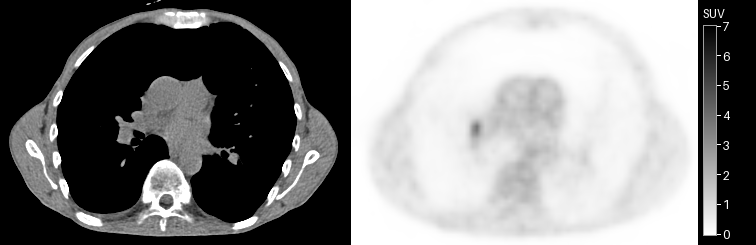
FDG PET/CT, transverse slice; left: CT; right: PET, darker meaning more uptake.
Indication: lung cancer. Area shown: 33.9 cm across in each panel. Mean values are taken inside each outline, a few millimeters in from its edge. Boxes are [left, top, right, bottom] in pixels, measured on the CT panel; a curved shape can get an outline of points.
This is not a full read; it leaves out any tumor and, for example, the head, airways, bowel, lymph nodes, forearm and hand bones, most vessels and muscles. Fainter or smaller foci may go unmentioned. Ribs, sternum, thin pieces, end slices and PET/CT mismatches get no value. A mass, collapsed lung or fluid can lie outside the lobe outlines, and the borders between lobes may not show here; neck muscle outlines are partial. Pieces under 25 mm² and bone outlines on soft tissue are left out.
The slice passes through the chest.
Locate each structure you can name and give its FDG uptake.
[{"structure": "left lower lobe", "location": "[191, 123, 294, 221]", "uptake": "SUVmean about 0.4"}, {"structure": "right lower lobe", "location": "[59, 137, 167, 213]", "uptake": "SUVmean about 0.4"}, {"structure": "right middle lobe", "location": "[57, 88, 135, 141]", "uptake": "SUVmean about 0.4"}, {"structure": "left upper lobe", "location": "[212, 38, 294, 140] and [206, 29, 209, 39]", "uptake": "SUVmean about 0.3"}, {"structure": "right upper lobe", "location": "[65, 45, 155, 107]", "uptake": "SUVmean about 0.2"}, {"structure": "left atrium", "location": "[169, 123, 196, 141]"}, {"structure": "aorta", "location": "[148, 75, 180, 108] and [178, 149, 202, 174]", "uptake": "SUVmean about 1.4"}, {"structure": "pulmonary artery", "location": "[175, 78, 208, 114] and [129, 118, 160, 131]", "uptake": "SUVmean about 1.5"}, {"structure": "left deep back muscles", "location": "[169, 219, 205, 233]", "uptake": "SUVmean about 0.9"}, {"structure": "right deep back muscles", "location": "[129, 217, 159, 231]", "uptake": "SUVmean about 0.8"}, {"structure": "left scapula", "location": "[277, 150, 318, 198]"}, {"structure": "right scapula", "location": "[26, 140, 57, 188]"}, {"structure": "sternum", "location": "[169, 12, 204, 27]"}, {"structure": "vertebrae (parts of two levels)", "location": "[137, 160, 193, 222] and [160, 219, 165, 228]", "uptake": "SUVmean about 1.8"}, {"structure": "right ribs", "location": "[75, 48, 93, 67] and [54, 91, 62, 105] and [51, 125, 57, 141] and [54, 152, 60, 167] and [60, 180, 68, 198] and [78, 212, 102, 225]"}, {"structure": "left ribs", "location": "[280, 63, 291, 81] and [294, 105, 300, 117] and [292, 135, 299, 150] and [281, 160, 290, 176] and [266, 188, 277, 205] and [184, 196, 190, 205] and [232, 217, 254, 228]"}]